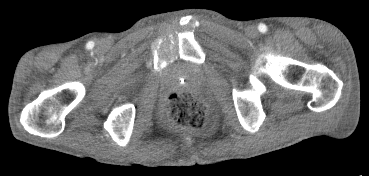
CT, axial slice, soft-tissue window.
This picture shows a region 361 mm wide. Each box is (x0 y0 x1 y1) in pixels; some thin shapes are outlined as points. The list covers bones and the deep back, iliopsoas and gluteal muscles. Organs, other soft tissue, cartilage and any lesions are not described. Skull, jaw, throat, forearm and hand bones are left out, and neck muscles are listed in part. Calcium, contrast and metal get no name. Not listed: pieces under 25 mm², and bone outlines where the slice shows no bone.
The slice passes through the pelvis.
The left ischium is at (233 80 264 132). The left hip bone is at (177 30 204 65). Right ischium at (104 104 135 145). The right hip bone is at (153 35 175 71). The left femur is at (252 50 342 112). Right femur at (20 81 85 138). Left gluteus maximus: (205 115 332 156). Right gluteus maximus: (62 132 170 162). The left iliopsoas is at (271 30 303 54). The right iliopsoas is at (57 55 79 79).